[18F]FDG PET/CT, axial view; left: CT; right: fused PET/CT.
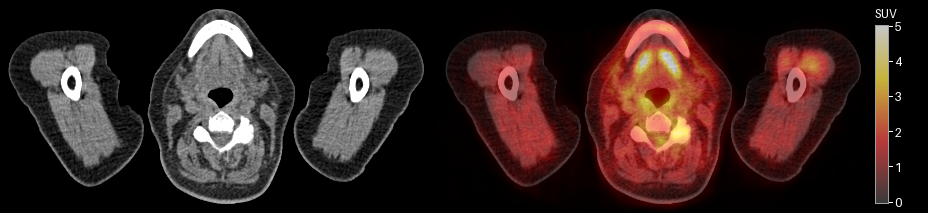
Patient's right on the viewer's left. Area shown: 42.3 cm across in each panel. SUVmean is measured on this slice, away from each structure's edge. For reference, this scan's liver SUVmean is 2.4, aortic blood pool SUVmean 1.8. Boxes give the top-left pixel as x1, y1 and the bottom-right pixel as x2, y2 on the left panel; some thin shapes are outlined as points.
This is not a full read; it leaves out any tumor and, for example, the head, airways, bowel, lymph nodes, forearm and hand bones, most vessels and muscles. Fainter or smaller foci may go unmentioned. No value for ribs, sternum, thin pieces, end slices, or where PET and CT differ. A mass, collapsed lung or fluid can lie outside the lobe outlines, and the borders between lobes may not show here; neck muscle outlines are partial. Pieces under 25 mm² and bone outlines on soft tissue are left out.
Level of the middle cervical spine.
Left humerus x1=349 y1=67 x2=368 y2=102: mean SUV 1.0. Right humerus x1=61 y1=66 x2=81 y2=100: mean SUV 1.1. Cervical vertebra x1=209 y1=112 x2=233 y2=130 and x1=226 y1=117 x2=253 y2=148 and x1=194 y1=129 x2=212 y2=142: mean SUV 2.2.
Focal uptake at the level of the middle of the neck, over 4 cm in front of the spine, near the midline, at x1=222 y1=50 x2=242 y2=76: peak above the display maximum of SUV 5. Focal uptake at the level of the middle of the neck, over 4 cm in front of the spine, at x1=199 y1=52 x2=213 y2=72: peak above the display maximum of SUV 5. Focal uptake at the level of the middle of the neck, right of the midline, in front of the spine, at x1=203 y1=98 x2=214 y2=110: SUV up to 3.8 here.